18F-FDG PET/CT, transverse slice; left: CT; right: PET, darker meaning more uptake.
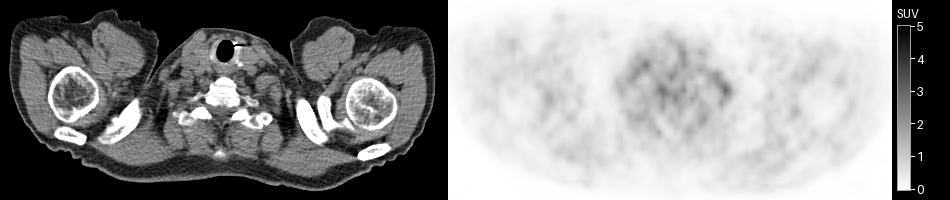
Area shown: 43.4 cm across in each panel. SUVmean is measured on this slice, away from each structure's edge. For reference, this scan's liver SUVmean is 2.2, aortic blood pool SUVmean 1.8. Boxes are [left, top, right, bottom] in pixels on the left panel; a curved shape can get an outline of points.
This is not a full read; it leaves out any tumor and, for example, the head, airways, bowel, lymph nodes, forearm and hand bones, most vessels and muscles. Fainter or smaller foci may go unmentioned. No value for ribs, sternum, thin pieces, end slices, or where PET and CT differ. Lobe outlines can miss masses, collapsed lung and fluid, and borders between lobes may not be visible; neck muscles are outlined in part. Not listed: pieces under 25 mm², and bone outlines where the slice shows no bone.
Level of the lower cervical spine.
The right thyroid lobe is at [201, 50, 210, 70]. The left deep back muscles (part) are at [228, 125, 257, 154], SUVmean 1.0. Right deep back muscles (part) [184, 122, 213, 150]: SUVmean 0.9. Left clavicle, [297, 99, 328, 143], SUVmean 0.5. The right clavicle is at [101, 100, 140, 142], SUVmean 0.7. Left humerus, [346, 78, 396, 130], SUVmean 0.4. Right humerus, [48, 66, 98, 123], SUVmean 0.5. The left scapula is at [318, 98, 357, 136] and [358, 143, 389, 160], SUVmean 0.5. The right scapula is at [55, 125, 85, 144], SUVmean 0.4. The vertebrae (parts of three levels) are at [217, 78, 233, 83] and [189, 84, 257, 106] and [178, 108, 208, 124] and [239, 110, 262, 127] and [197, 113, 210, 118] and [232, 113, 243, 118], SUVmean 1.9. Left rib: [260, 113, 271, 123].